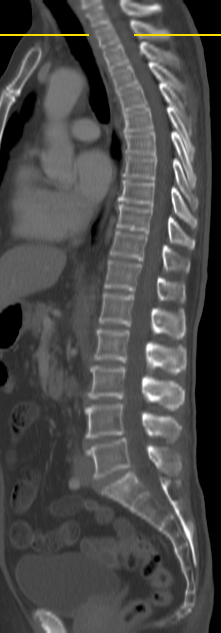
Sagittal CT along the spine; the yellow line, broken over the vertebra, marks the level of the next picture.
The line runs through the body of T2.
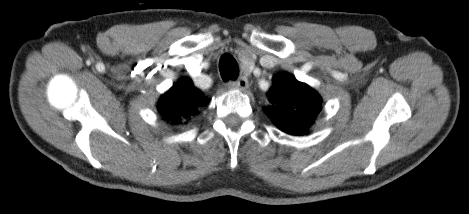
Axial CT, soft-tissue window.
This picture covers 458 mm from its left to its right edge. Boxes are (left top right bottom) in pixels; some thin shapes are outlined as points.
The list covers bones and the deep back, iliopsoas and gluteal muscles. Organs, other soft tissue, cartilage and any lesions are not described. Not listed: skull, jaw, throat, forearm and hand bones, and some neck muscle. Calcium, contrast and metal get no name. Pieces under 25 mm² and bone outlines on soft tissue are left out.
[{"structure": "T2 vertebra", "location": "(217 90 251 115) and outline 215,123 231,132 239,132 242,127 253,126 253,129 239,138 234,166 231,166 228,141 214,128"}, {"structure": "part of T3", "location": "(251 130 268 145) and (197 130 211 142) and (242 121 251 126)"}, {"structure": "left 1st rib", "location": "(294 72 319 86)"}, {"structure": "left 2nd rib", "location": "(325 99 338 118)"}, {"structure": "left 3rd rib", "location": "(267 128 330 146)"}, {"structure": "right 1st rib", "location": "(157 79 171 92)"}, {"structure": "right 2nd rib", "location": "(142 110 154 123)"}, {"structure": "right 3rd rib", "location": "(171 130 194 140)"}, {"structure": "left clavicle", "location": "(252 32 295 56)"}, {"structure": "right clavicle", "location": "(168 34 211 54)"}, {"structure": "right humerus", "location": "(46 74 80 111)"}, {"structure": "left scapula", "location": "outline 395,93 406,100 410,115 388,128 388,142 378,153 373,172 364,171 373,153 369,141 349,144 315,164 343,142 364,138"}, {"structure": "right scapula", "location": "outline 81,90 120,138 102,131 91,133 90,151 99,166 93,165 76,143 81,123 63,114"}, {"structure": "left deep back muscles", "location": "(240 140 271 166)"}, {"structure": "right deep back muscles", "location": "(194 135 227 163)"}]